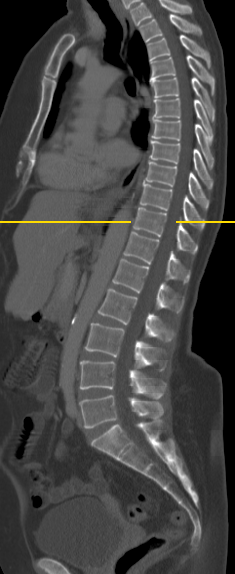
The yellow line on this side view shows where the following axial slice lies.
The line runs through the body of T11.
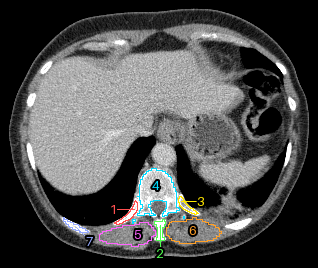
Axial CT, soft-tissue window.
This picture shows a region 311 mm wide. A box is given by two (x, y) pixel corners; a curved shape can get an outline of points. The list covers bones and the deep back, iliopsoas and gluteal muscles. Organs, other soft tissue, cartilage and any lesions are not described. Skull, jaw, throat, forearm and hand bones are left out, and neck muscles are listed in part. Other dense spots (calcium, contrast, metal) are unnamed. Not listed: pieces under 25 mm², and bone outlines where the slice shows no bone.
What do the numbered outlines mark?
1: right rib 11
2: T10
3: left rib 11
4: T11
5: right paraspinal muscles
6: left paraspinal muscles
7: right rib 10
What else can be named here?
Left rib 7: (277, 64)-(285, 73)
Left rib 8: (288, 97)-(295, 110)
Left rib 9: (285, 144)-(290, 166)
Left rib 10: (226, 219)-(250, 229)
Right rib 7: (40, 62)-(50, 73)
Right rib 8: (28, 94)-(34, 106)
Right rib 9: (28, 144)-(34, 169)